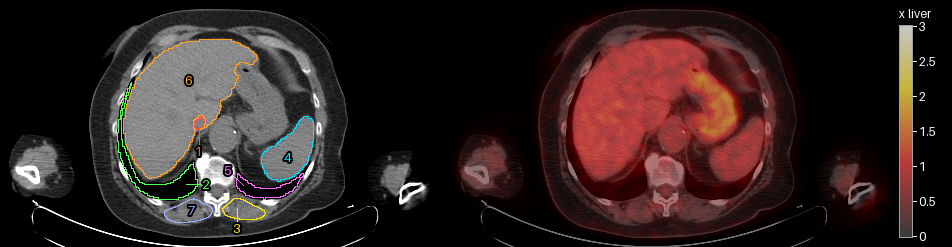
[18F]FDG PET/CT, axial view; CT on the left, PET fused with CT on the right.
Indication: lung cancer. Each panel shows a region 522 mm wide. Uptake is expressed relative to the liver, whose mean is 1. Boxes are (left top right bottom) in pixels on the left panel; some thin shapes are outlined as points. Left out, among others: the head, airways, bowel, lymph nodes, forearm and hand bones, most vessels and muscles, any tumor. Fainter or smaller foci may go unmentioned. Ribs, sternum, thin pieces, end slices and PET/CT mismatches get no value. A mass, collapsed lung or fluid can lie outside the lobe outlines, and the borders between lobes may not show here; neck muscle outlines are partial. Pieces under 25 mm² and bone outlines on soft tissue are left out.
Lower chest and upper abdomen.
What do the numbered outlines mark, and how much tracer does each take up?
1: inferior vena cava
2: right lower lobe, mean uptake 0.4 times the liver's
3: left deep back muscles, mean uptake 0.4 times the liver's
4: spleen, mean uptake 0.8 times the liver's
5: left lower lobe
6: liver, here 1.0 times the whole liver's mean
7: right deep back muscles, mean uptake 0.5 times the liver's
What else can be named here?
Stomach: (235 63 288 144); mean uptake 1.4 times the liver's
Aorta: (208 127 236 152); mean uptake 0.8 times the liver's
Left humerus: (399 183 424 203)
Right humerus: (16 165 39 183); mean uptake 0.2 times the liver's
Vertebrae (parts of two levels): (199 157 231 184) and (204 191 209 200) and (205 197 227 216)
Right ribs: (131 67 139 76) and (117 93 124 104) and (112 121 116 134) and (119 161 127 178) and (148 198 162 205)
Left ribs: (313 94 318 107) and (317 122 321 134) and (304 161 313 178) and (261 200 278 205)